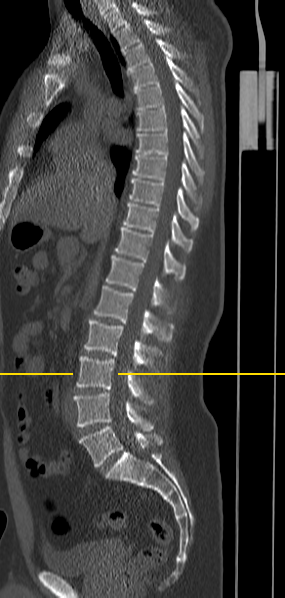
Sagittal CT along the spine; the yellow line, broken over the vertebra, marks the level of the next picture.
The line crosses the L3 vertebral body.
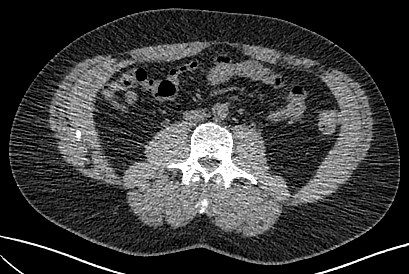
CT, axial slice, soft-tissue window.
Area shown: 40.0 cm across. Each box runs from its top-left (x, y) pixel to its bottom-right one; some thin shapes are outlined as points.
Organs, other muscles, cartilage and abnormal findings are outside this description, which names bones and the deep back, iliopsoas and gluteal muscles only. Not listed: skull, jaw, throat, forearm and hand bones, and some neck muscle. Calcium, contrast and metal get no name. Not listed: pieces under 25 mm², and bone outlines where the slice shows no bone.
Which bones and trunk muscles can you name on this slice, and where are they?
Structures:
- L3: outline (204, 123) (214, 123) (231, 134) (229, 159) (236, 168) (251, 174) (255, 182) (244, 176) (235, 176) (225, 187) (221, 173) (216, 171) (205, 181) (204, 174) (197, 168) (184, 182) (181, 168) (168, 167) (187, 161) (192, 153) (193, 132)
- Left paraspinal muscles: (212, 182) to (275, 232)
- Right paraspinal muscles: (131, 174) to (198, 224)
- Left psoas muscle: (233, 126) to (266, 171)
- Right psoas muscle: (147, 123) to (189, 165)